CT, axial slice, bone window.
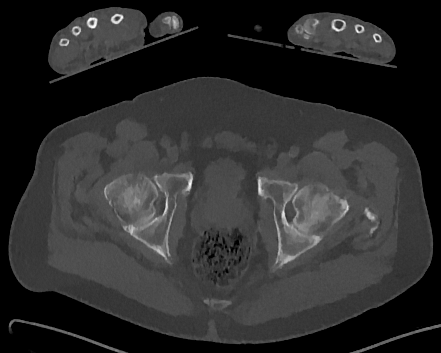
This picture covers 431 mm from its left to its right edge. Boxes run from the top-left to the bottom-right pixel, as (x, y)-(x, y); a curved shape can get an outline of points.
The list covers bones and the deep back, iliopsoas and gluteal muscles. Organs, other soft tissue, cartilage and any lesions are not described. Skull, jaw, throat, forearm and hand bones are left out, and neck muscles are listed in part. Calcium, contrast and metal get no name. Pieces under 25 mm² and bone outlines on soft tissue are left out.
Pelvis.
Left acetabulum, superior pubic ramus and ischium at outline (257, 175) (298, 184) (298, 191) (285, 204) (285, 217) (306, 231) (321, 235) (315, 246) (275, 271) (272, 266) (276, 262) (279, 238) (274, 206) (270, 200) (257, 194). The right acetabulum, superior pubic ramus and ischium are at outline (190, 171) (193, 172) (192, 187) (189, 193) (176, 200) (170, 221) (167, 262) (130, 236) (124, 226) (144, 221) (163, 210) (165, 195) (154, 185) (154, 175). Coccyx or lowest sacrum: (205, 298)-(228, 309). Left femur at (292, 183)-(353, 236) and (365, 206)-(381, 236). Right femur at (102, 172)-(158, 225). The left gluteus maximus is at outline (387, 241) (394, 245) (391, 261) (388, 269) (375, 280) (269, 320) (248, 323) (239, 317) (239, 309) (245, 302) (251, 301) (273, 282) (317, 269) (344, 256) (366, 252). Right gluteus maximus at (51, 232)-(189, 314). Right gluteus medius at (58, 162)-(84, 229). The right gluteus minimus is at (78, 187)-(98, 217). Left iliopsoas at (295, 152)-(340, 181). Right iliopsoas at (127, 141)-(160, 164).